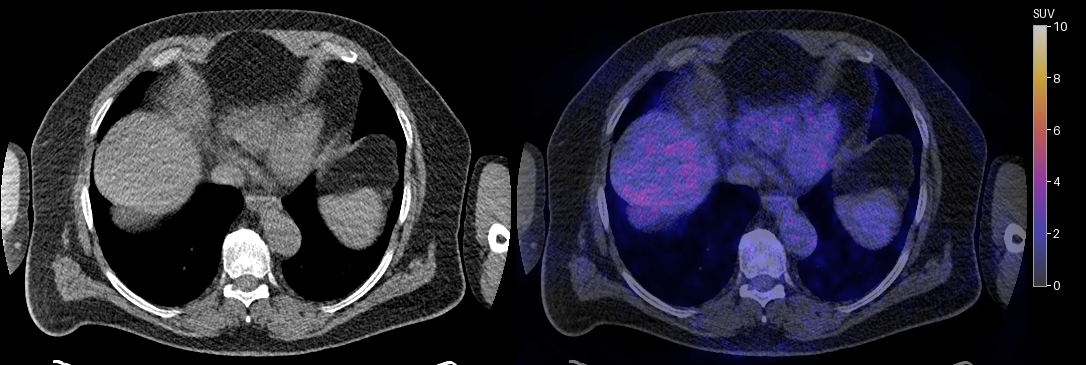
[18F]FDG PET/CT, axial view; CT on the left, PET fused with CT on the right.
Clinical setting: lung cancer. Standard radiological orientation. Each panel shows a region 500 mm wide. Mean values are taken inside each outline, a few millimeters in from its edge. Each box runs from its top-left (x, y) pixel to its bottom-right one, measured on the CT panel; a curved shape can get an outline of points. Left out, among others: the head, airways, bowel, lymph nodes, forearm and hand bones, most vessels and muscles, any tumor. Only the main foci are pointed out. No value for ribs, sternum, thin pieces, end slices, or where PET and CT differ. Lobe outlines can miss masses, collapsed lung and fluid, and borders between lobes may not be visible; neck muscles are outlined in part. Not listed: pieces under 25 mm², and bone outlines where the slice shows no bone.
Lower chest and upper abdomen.
Liver (94, 103) to (205, 221): SUVmean about 2.2. Left lower lobe outline (405, 140) (399, 210) (387, 244) (372, 270) (352, 289) (334, 297) (315, 299) (298, 293) (284, 276) (283, 263) (300, 250) (303, 235) (283, 200) (312, 178) (314, 210) (324, 230) (344, 250) (362, 253) (378, 244) (387, 228) (389, 213) (395, 205) (395, 189) (401, 178) (398, 142) (404, 143): SUVmean about 0.7, well below the liver. Right lower lobe (91, 183) to (242, 305): SUVmean about 0.6, well below the liver. Right middle lobe at outline (144, 72) (154, 72) (154, 76) (146, 83) (137, 104) (120, 114) (100, 136) (101, 123) (109, 109). Left upper lobe, (354, 71) to (404, 142), SUVmean about 0.6, well below the liver. Spleen, (318, 188) to (380, 245), SUVmean about 1.6, below the liver. The myocardium is at (266, 109) to (323, 182), SUVmean about 2.1, similar to the liver. Right atrium, (217, 143) to (248, 167), SUVmean about 1.3, below the liver. Right ventricle (223, 106) to (290, 151): SUVmean about 2.0, similar to the liver. The aorta is at (263, 214) to (300, 256), SUVmean about 1.8, below the liver. The inferior vena cava is at (211, 163) to (243, 187), SUVmean about 1.0, below the liver. Left deep back muscles (252, 300) to (307, 335): SUVmean about 0.6. The right deep back muscles are at (184, 300) to (242, 333), SUVmean about 0.5. Left humerus, (488, 224) to (509, 252), SUVmean about 0.5. Vertebra, (223, 231) to (268, 278) and (224, 288) to (268, 305), SUVmean about 1.5. The right ribs are at (91, 100) to (110, 133) and (83, 189) to (91, 228) and outline (107, 272) (124, 288) (149, 305) (164, 311) (180, 311) (179, 313) (161, 316) (140, 307) (127, 299) (112, 284). Left ribs at (397, 109) to (411, 147) and (400, 188) to (410, 222) and outline (388, 254) (390, 259) (387, 267) (359, 298) (333, 311) (324, 311) (321, 308) (331, 308) (354, 294) (371, 278) and (267, 272) to (275, 284).